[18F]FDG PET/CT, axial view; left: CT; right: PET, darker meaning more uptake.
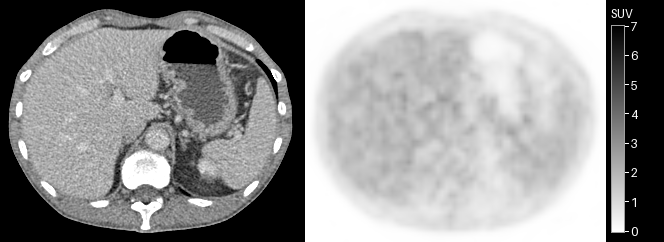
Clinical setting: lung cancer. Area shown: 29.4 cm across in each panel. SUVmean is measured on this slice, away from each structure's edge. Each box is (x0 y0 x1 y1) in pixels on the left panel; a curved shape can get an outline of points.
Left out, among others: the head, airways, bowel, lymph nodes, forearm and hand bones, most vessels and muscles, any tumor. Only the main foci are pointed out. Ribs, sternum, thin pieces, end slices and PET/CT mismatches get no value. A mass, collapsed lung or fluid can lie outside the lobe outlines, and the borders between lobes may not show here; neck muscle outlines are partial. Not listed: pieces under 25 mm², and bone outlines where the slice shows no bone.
The slice passes through the abdomen.
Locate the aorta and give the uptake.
At (146 129 169 149); mean SUV 1.5.
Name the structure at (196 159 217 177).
Left kidney.
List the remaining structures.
Left paraspinal muscles: (153 202 218 228); mean SUV 0.7
Right paraspinal muscles: (93 204 140 226); mean SUV 0.8
Vertebra: (122 155 169 188) and (132 202 160 229); mean SUV 1.3
Right ribs: (44 44 52 54) and (21 70 31 80) and (16 102 21 115) and (19 141 26 157) and (41 181 54 195) and (90 201 107 206)
Spleen: (204 79 275 188); mean SUV 1.7
Liver: (22 29 172 197); mean SUV 1.8
IVC: (122 118 145 138); mean SUV 1.9
Left adrenal: (179 135 188 149)
Portal or splenic vein: (113 87 123 103) and (104 70 115 83) and (233 130 240 137)
Right adrenal: (119 139 131 149)
Stomach with its contents: (159 29 235 134); mean SUV 0.8
Left ribs: (272 70 280 80) and (278 102 285 112) and (275 138 280 151) and (244 181 257 194) and (189 199 211 205)
Lower lobe of the left lung: (263 65 275 86)